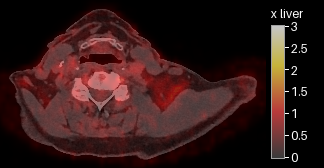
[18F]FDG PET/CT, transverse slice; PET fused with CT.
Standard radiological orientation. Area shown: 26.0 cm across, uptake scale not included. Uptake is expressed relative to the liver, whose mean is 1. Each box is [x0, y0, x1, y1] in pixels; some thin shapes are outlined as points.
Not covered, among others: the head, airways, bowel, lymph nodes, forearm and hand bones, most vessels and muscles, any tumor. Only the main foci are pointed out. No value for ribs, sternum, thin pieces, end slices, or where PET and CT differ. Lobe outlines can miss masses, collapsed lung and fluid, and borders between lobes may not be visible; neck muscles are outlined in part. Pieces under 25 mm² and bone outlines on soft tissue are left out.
The slice passes through the middle of the neck.
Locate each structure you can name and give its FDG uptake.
Cervical vertebrae (parts of two levels): [89, 71, 115, 88] and outline 116,74 119,76 116,87 127,85 127,98 114,96 109,99 102,106 100,125 96,105 82,91 74,91 73,86 79,80 93,100 104,102 116,90 113,87 106,88 113,82 and [71, 91, 87, 101]